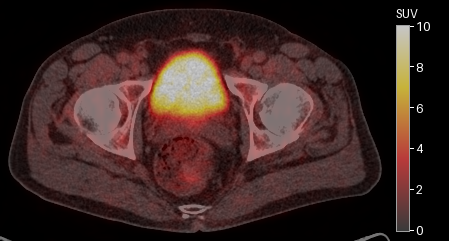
18F-FDG PET/CT, axial slice; PET fused with CT.
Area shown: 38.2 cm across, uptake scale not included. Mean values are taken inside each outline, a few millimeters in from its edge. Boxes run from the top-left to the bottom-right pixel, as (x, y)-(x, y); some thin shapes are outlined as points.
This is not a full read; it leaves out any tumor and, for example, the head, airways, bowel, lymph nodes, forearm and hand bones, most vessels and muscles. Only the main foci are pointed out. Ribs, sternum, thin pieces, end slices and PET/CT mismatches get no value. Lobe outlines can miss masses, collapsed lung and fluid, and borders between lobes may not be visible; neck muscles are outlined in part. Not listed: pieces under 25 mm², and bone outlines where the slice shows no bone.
The slice passes through the pelvis.
Anatomy and uptake:
- Urinary bladder: (152, 49)-(228, 117); peak above SUV 10, the top of the scale
- Left femoral artery: (253, 50)-(265, 61)
- Right external iliac or femoral artery: (117, 53)-(128, 63)
- Left femoral vein: (241, 56)-(252, 69)
- Right external iliac or femoral vein: (129, 57)-(140, 73)
- Left gluteus maximus: outline (350, 147) (356, 148) (360, 159) (360, 175) (356, 180) (295, 190) (248, 212) (229, 217) (215, 213) (218, 205) (233, 190) (253, 179) (284, 168) (323, 161); SUVmean 0.8
- Right gluteus maximus: outline (38, 150) (149, 191) (165, 205) (168, 210) (166, 217) (159, 220) (146, 217) (43, 183) (35, 177) (30, 166) (32, 154); SUVmean 0.8
- Left gluteus medius: (320, 133)-(342, 153)
- Right gluteus medius: (30, 94)-(62, 152); SUVmean 0.8
- Left gluteus minimus: (320, 111)-(326, 124)
- Right gluteus minimus: outline (56, 102) (66, 123) (85, 137) (91, 146) (81, 146) (56, 129) (53, 123); SUVmean 1.1
- Left iliopsoas: (260, 54)-(297, 80); SUVmean 1.2
- Right iliopsoas: (84, 54)-(120, 80); SUVmean 1.3
- Left hip bone around the acetabulum: outline (224, 74) (265, 84) (265, 95) (263, 93) (263, 98) (261, 96) (252, 107) (254, 120) (261, 128) (268, 127) (281, 133) (296, 131) (296, 138) (280, 149) (247, 161) (249, 122) (243, 104) (227, 86); SUVmean 1.6
- Right hip bone around the acetabulum: (90, 79)-(152, 158); SUVmean 1.7
- Sacrum: (180, 205)-(208, 217)
- Left femur: (259, 83)-(313, 136); SUVmean 0.6
- Right femur: (73, 86)-(120, 135); SUVmean 0.7